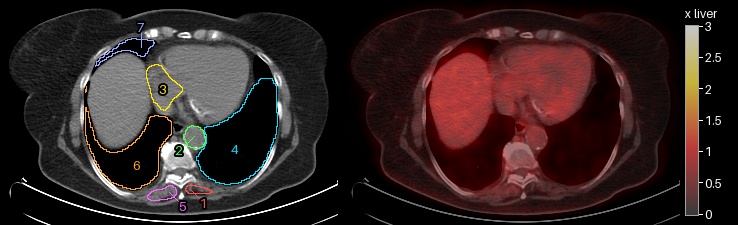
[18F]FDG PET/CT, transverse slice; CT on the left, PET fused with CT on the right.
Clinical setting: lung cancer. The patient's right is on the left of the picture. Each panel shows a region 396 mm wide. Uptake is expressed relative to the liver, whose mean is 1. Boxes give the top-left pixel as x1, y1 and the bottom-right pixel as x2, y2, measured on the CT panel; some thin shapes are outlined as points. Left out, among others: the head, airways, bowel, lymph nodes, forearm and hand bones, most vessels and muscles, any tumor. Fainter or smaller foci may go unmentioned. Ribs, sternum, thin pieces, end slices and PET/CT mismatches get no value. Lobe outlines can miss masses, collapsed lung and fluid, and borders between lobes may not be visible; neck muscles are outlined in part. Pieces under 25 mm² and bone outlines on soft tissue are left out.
Lower chest and upper abdomen.
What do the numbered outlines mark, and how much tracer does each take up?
1: left deep back muscles
2: aorta, mean uptake 0.7 times the liver's
3: right atrium, mean uptake 0.8 times the liver's
4: left lower lobe, mean uptake 0.3 times the liver's
5: right deep back muscles, mean uptake 0.5 times the liver's
6: right lower lobe, mean uptake 0.3 times the liver's
7: right middle lobe
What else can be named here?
Liver: x1=87 y1=53 x2=149 y2=146; mean uptake on this slice 1.0 times the whole liver's mean
Left upper lobe: x1=254 y1=57 x2=271 y2=78
Myocardium: outline 225,49 239,50 247,58 247,84 240,101 230,113 219,119 206,120 198,112 211,113 223,108 237,91 244,72 242,59 232,53 222,57 193,87 189,98 185,86 208,60
Left ventricle: x1=190 y1=54 x2=243 y2=112; mean uptake 0.7 times the liver's
Right ventricle: x1=161 y1=45 x2=224 y2=86; mean uptake 0.7 times the liver's
Inferior vena cava: x1=154 y1=104 x2=172 y2=114
Sternum: x1=179 y1=32 x2=190 y2=37
Vertebrae (parts of two levels): x1=162 y1=144 x2=193 y2=169 and x1=165 y1=175 x2=198 y2=187 and x1=179 y1=193 x2=183 y2=198
Right ribs: x1=94 y1=48 x2=108 y2=59 and x1=81 y1=73 x2=88 y2=89 and x1=80 y1=105 x2=83 y2=125 and outline 90,157 101,174 112,185 131,195 122,195 110,188 94,170 90,162
Left ribs: x1=258 y1=53 x2=270 y2=64 and x1=274 y1=73 x2=281 y2=87 and x1=277 y1=102 x2=281 y2=118 and x1=240 y1=145 x2=275 y2=188